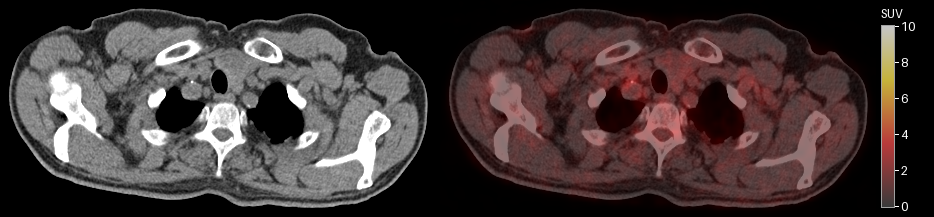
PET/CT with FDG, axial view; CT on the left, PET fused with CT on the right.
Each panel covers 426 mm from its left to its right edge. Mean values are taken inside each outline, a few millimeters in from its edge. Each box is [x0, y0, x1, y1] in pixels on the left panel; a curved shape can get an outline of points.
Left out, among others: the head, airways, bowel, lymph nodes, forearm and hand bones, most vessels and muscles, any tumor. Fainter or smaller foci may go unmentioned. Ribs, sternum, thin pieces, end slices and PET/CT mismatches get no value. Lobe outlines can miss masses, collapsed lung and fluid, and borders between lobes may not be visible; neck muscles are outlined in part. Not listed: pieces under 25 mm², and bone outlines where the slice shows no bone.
The slice passes through the thoracic inlet.
Left upper lobe, [250, 84, 301, 142], SUVmean about 0.6. Right upper lobe, [157, 89, 201, 130], SUVmean about 0.6. Left thyroid lobe [226, 62, 245, 92]: SUVmean about 1.6. Right thyroid lobe at [197, 63, 211, 79] and [214, 58, 225, 73]. Left deep back muscles, [227, 147, 260, 174], SUVmean about 0.8. The right deep back muscles are at [179, 141, 215, 170], SUVmean about 1.2. Left clavicle [245, 38, 282, 62]: SUVmean about 1.3. The right clavicle is at [154, 40, 200, 65], SUVmean about 1.2. Right humerus at [49, 70, 75, 94]. Left scapula outline 376,110 388,118 390,126 375,141 371,184 358,188 363,173 359,161 349,160 328,166 317,164 352,152 367,117: SUVmean about 1.1. Right scapula, [50, 84, 97, 161], SUVmean about 1.1. Vertebra outline 218,104 237,107 238,126 246,140 231,146 224,154 220,174 218,152 213,144 206,139 191,137 204,130 214,106: SUVmean about 1.8. Right ribs: [148, 89, 164, 106] and [144, 131, 167, 145]. Left ribs: [287, 86, 304, 108] and [296, 132, 317, 148].